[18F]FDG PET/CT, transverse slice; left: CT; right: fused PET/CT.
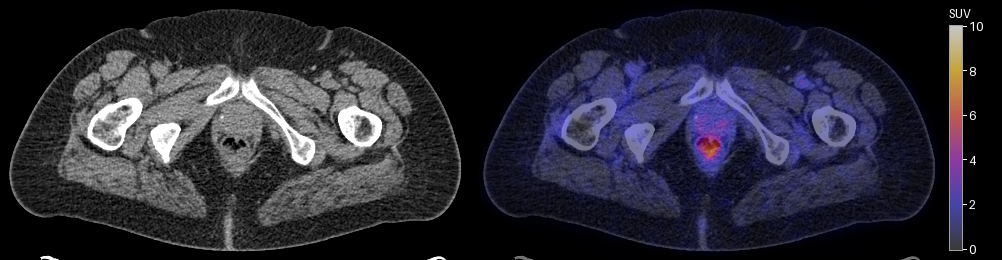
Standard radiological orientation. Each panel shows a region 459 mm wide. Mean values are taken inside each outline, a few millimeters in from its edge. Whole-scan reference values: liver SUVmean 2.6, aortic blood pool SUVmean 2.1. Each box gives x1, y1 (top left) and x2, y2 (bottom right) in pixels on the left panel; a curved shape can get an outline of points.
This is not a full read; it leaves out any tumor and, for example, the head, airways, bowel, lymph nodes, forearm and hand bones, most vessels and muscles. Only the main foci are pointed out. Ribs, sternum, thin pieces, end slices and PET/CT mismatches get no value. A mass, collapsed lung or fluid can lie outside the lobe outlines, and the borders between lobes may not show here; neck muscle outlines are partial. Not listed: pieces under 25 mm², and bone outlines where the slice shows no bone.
The slice passes through the pelvis.
| Structure | Location | Uptake |
|---|---|---|
| right femoral artery | x1=152 y1=63 x2=159 y2=70 | - |
| left gluteus maximus | x1=262 y1=159 x2=398 y2=224 | SUVmean about 0.7 |
| right gluteus maximus | x1=66 y1=149 x2=202 y2=215 | SUVmean about 0.7 |
| left iliopsoas | x1=336 y1=92 x2=353 y2=107 | - |
| right iliopsoas | x1=120 y1=66 x2=148 y2=91 | SUVmean about 1.0 |
| left ischium and pubic bone | outline 248,79 255,82 258,90 273,103 294,131 313,140 315,150 310,161 300,164 292,158 291,146 276,123 243,95 242,83 | SUVmean about 1.1 |
| right ischium | x1=151 y1=123 x2=179 y2=162 | SUVmean about 1.3 |
| right pubic bone | x1=203 y1=76 x2=238 y2=105 | SUVmean about 1.4 |
| left femur | x1=338 y1=106 x2=381 y2=147 | SUVmean about 0.8 |
| right femur | x1=87 y1=96 x2=142 y2=150 | SUVmean about 0.7 |
There is also increased uptake at x1=224 y1=135 x2=245 y2=159 (peak SUV 7.2 in this picture), outside the named organs.